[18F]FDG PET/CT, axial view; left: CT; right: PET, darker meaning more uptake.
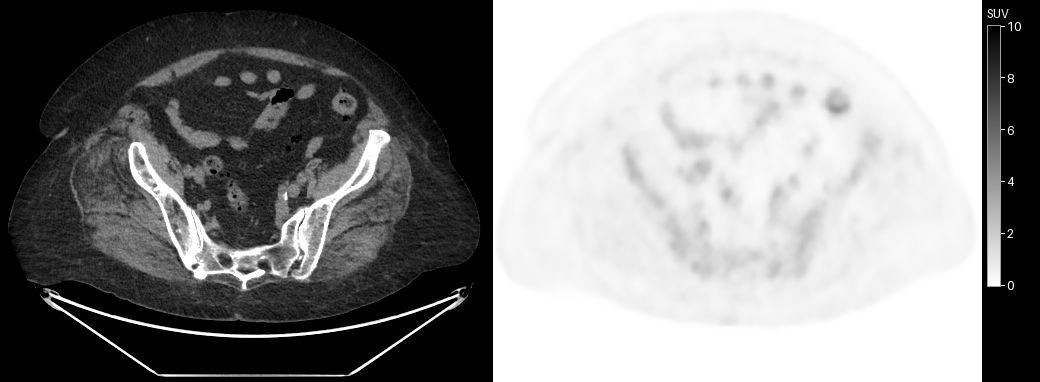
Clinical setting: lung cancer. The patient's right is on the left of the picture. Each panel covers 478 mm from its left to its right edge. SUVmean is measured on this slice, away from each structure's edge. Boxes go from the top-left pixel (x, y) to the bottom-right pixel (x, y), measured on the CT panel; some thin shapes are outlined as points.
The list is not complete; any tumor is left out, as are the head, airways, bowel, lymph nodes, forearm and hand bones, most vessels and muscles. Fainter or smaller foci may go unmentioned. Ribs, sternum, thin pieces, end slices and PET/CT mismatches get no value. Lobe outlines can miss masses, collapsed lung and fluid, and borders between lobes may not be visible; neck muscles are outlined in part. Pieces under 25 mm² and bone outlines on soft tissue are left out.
Pelvis.
Anatomy and uptake:
Left iliac artery: (296, 173) to (302, 181)
Right iliac artery: (184, 165) to (192, 176)
Left iliac vein: (287, 183) to (299, 198)
Right iliac vein: (192, 168) to (203, 183)
Left deep back muscles: (258, 278) to (272, 284)
Right deep back muscles: (218, 275) to (237, 285)
Left gluteus maximus: (321, 226) to (388, 276); SUVmean 0.6
Right gluteus maximus: (90, 215) to (189, 281); SUVmean 0.7
Left gluteus medius: (328, 158) to (407, 238); SUVmean 0.6
Right gluteus medius: outline (93, 152) (104, 154) (112, 181) (162, 223) (162, 232) (151, 230) (125, 214) (94, 214) (87, 209) (81, 192) (81, 178) (84, 162); SUVmean 0.6
Left gluteus minimus: (342, 188) to (364, 203)
Right gluteus minimus: outline (114, 144) (123, 147) (131, 175) (151, 196) (154, 207) (119, 182) (112, 165) (111, 147); SUVmean 0.6
Left iliopsoas: (300, 134) to (367, 198); SUVmean 0.5
Right iliopsoas: outline (131, 127) (138, 127) (154, 137) (180, 167) (183, 179) (178, 190) (169, 187) (158, 175) (144, 148) (131, 137); SUVmean 0.6
Left ilium: outline (372, 130) (381, 130) (389, 138) (378, 155) (372, 176) (333, 206) (315, 267) (306, 279) (295, 278) (292, 272) (299, 268) (303, 256) (297, 239) (304, 210) (337, 190) (355, 173) (366, 154); SUVmean 1.8
Right ilium: outline (132, 142) (142, 146) (152, 169) (192, 215) (197, 246) (190, 269) (183, 263) (172, 241) (157, 200) (132, 175) (128, 152); SUVmean 1.8
Sacrum: outline (297, 214) (301, 217) (296, 237) (299, 252) (285, 276) (272, 273) (266, 258) (261, 258) (256, 264) (264, 272) (249, 278) (244, 289) (242, 281) (228, 272) (211, 273) (203, 278) (198, 276) (199, 264) (194, 262) (194, 255) (200, 240) (194, 215) (214, 244) (227, 250) (242, 251) (276, 244) (281, 238) (283, 225); SUVmean 1.5